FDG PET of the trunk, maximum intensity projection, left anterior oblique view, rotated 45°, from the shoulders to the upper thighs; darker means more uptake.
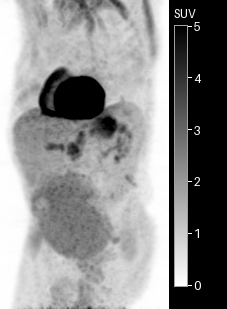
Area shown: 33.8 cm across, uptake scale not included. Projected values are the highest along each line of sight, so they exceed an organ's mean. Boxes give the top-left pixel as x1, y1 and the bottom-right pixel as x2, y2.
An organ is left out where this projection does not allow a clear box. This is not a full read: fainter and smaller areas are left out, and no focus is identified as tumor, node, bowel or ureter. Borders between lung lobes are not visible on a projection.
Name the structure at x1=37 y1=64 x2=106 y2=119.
Heart, peak above the display maximum of SUV 5.
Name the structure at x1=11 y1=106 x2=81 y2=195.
Liver, around SUV 2.2 as projected.
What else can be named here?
Right kidney: x1=66 y1=122 x2=90 y2=165; SUV up to 4.5 here
Spleen: x1=107 y1=101 x2=145 y2=134; around SUV 1.8 as projected
Left kidney: x1=103 y1=112 x2=139 y2=167; SUV up to 3.9 here
Bladder: x1=62 y1=227 x2=111 y2=261; SUV up to 3.2 here
Increased uptake at the levels from the lower neck down to the chest, right of the midline covers x1=69 y1=0 x2=95 y2=32 (SUV up to 4.3 here). There is a focus of increased uptake in the lower neck, left of the midline (SUV up to 4.1 here), at x1=107 y1=0 x2=128 y2=18. A focus of increased uptake lies in the lower neck, left of the midline, at x1=88 y1=0 x2=103 y2=14; SUV up to 3.4 here. Increased uptake at the level of the chest, 15 cm left of the midline covers x1=142 y1=0 x2=153 y2=30 (SUV up to 3.1 here). There is a focus of increased uptake in the lower neck, right of the midline (SUV up to 3.1 here), at x1=59 y1=0 x2=66 y2=9.